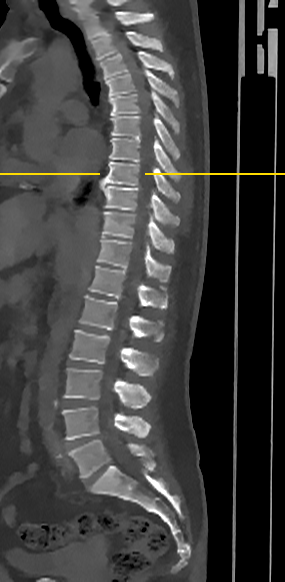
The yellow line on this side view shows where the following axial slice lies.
The line crosses the T8 vertebral body.
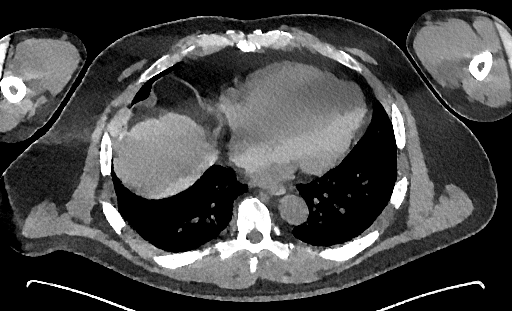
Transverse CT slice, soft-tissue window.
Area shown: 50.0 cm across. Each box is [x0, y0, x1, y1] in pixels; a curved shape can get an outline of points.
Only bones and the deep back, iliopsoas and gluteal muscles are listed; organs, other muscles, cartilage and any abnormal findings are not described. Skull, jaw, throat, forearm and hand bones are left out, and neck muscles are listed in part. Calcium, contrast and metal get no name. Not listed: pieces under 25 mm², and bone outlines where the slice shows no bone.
| Structure | Location |
|---|---|
| part of T7 | [250, 258, 255, 271] |
| T8 vertebra | [219, 198, 289, 258] |
| left 5th rib | [340, 55, 354, 66] |
| left 6th rib | [392, 104, 404, 147] |
| left 7th rib | [391, 178, 407, 207] |
| left 8th rib | outline 374,232 377,235 370,244 344,260 318,256 286,244 291,242 314,249 337,250 |
| right 5th rib | [140, 58, 163, 81] |
| right 6th rib | [101, 133, 110, 174] |
| right 7th rib | [103, 202, 123, 234] |
| right 8th rib | outline 220,240 224,243 218,249 180,266 163,266 154,258 193,252 |
| sternum | [237, 36, 256, 50] |
| left humerus | [470, 51, 492, 79] |
| right humerus | [0, 75, 25, 102] |
| left deep back muscles | [260, 253, 314, 278] |
| right deep back muscles | [195, 252, 248, 281] |